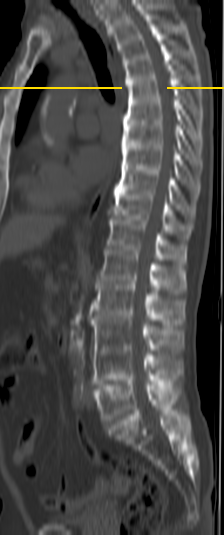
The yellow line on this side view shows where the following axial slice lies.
The line runs through the body of T6.
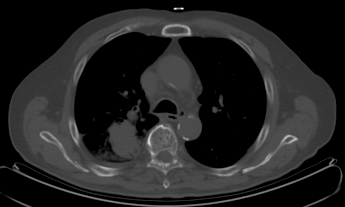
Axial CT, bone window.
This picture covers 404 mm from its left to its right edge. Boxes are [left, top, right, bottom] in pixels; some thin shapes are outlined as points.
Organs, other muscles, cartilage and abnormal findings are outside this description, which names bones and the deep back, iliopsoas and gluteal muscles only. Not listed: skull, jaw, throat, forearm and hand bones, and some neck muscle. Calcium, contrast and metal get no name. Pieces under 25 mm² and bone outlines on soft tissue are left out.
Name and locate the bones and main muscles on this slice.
Structures:
- Part of T5: [163, 179, 168, 187]
- T6 vertebra: [146, 125, 187, 173]
- Left 3rd rib: [231, 37, 255, 59]
- Left 4th rib: [264, 77, 272, 102]
- Left 5th rib: [255, 125, 268, 150]
- Left 6th rib: [211, 165, 237, 176]
- Right 3rd rib: [104, 28, 126, 42]
- Right 4th rib: [74, 57, 85, 84]
- Right 5th rib: [69, 120, 79, 145]
- Right 6th rib: [93, 165, 119, 176]
- Sternum: [162, 23, 191, 36]
- Left scapula: outline 288,134 294,136 296,140 282,145 263,164 248,171 242,171 244,168 260,163 278,146 283,137
- Right scapula: outline 43,131 51,133 62,144 68,157 88,170 86,171 74,165 55,144 42,138 40,133
- Left deep back muscles: [170, 170, 196, 185]
- Right deep back muscles: [134, 169, 161, 185]